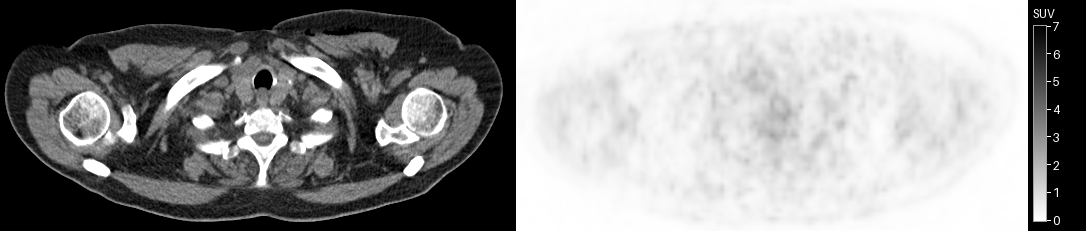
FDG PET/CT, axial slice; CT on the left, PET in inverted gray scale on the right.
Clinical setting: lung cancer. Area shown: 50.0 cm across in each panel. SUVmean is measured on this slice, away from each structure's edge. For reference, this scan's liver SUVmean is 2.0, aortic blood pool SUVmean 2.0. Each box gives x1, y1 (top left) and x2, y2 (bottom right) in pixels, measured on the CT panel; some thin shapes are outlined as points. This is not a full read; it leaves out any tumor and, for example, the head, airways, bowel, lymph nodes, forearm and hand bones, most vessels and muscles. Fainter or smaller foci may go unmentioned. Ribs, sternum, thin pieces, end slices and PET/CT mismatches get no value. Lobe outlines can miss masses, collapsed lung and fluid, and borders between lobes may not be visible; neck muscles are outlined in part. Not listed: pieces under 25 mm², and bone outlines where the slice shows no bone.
The slice passes through the thoracic inlet.
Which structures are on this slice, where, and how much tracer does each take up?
The left thyroid lobe is at x1=271 y1=71 x2=293 y2=103, SUVmean 1.0, below the liver. Right thyroid lobe x1=233 y1=75 x2=252 y2=101: SUVmean 1.5, below the liver. The left deep back muscles are at x1=271 y1=151 x2=303 y2=184, SUVmean 0.9. Right deep back muscles, x1=223 y1=152 x2=256 y2=181, SUVmean 0.8. The left clavicle is at x1=291 y1=58 x2=343 y2=92, SUVmean 0.8. Right clavicle outline 202,66 219,66 221,69 189,90 160,120 169,91 186,74: SUVmean 0.7. The left humerus is at x1=401 y1=87 x2=447 y2=137, SUVmean 0.6. Right humerus, x1=59 y1=91 x2=109 y2=146, SUVmean 0.6. Left scapula x1=375 y1=118 x2=419 y2=144 and x1=404 y1=156 x2=424 y2=175: SUVmean 0.8. The right scapula is at x1=102 y1=107 x2=135 y2=144 and x1=82 y1=159 x2=108 y2=175, SUVmean 0.5. The vertebrae (parts of two levels) are at outline 264,109 276,115 282,126 280,133 287,137 287,141 274,152 265,169 263,184 258,184 260,163 253,151 238,145 238,140 250,137 261,148 274,141 278,134 273,131 260,130 250,134 244,131 249,115 and x1=291 y1=142 x2=303 y2=153 and x1=223 y1=146 x2=237 y2=159, SUVmean 1.4. The right ribs are at x1=194 y1=115 x2=213 y2=128 and x1=235 y1=117 x2=243 y2=124 and x1=201 y1=142 x2=227 y2=153. Left ribs at x1=311 y1=110 x2=331 y2=123 and x1=302 y1=134 x2=330 y2=147.